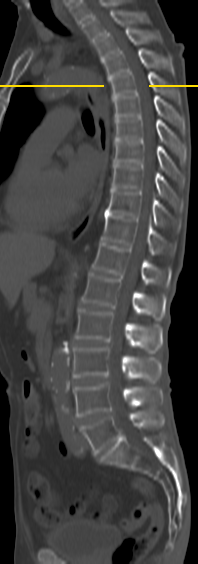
The yellow line on this side view shows where the following axial slice lies.
Level: T5.
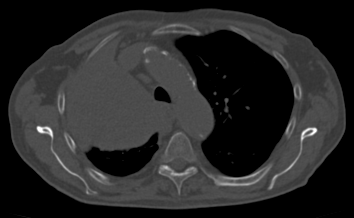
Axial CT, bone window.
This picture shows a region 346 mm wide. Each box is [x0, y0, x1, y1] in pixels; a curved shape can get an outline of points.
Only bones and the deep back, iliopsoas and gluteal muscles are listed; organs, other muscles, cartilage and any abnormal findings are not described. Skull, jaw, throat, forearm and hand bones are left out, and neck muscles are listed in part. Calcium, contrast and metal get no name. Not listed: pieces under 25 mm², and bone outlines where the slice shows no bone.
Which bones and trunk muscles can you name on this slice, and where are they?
On this slice:
- T5 vertebra: [163, 131, 195, 161] and outline 162,165 167,165 177,173 193,167 196,168 196,172 181,182 179,192 176,184 167,175 159,174
- Left 2nd rib: [231, 27, 250, 40]
- Left 3rd rib: [274, 51, 287, 67]
- Left 4th rib: [294, 84, 301, 100]
- Left 5th rib: [285, 118, 295, 138]
- Left 6th rib: outline 268,165 270,167 262,177 250,184 220,185 206,172 230,178 242,178 253,175
- Right 2nd rib: [88, 33, 115, 58]
- Right 3rd rib: [57, 93, 64, 114]
- Right 4th rib: [65, 133, 75, 152]
- Right 5th rib: [88, 168, 112, 184]
- Sternum: [155, 24, 197, 34]
- Left scapula: outline 307,127 315,127 316,132 303,140 301,153 295,163 279,175 269,188 274,175 284,170 297,156 301,132
- Right scapula: outline 39,125 51,128 54,151 64,165 80,176 94,193 87,193 83,181 60,164 51,150 50,137 37,131 36,127
- Left deep back muscles: [183, 176, 213, 194]
- Right deep back muscles: [140, 178, 173, 195]